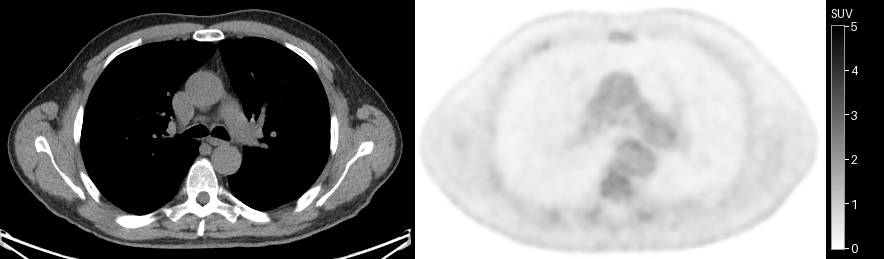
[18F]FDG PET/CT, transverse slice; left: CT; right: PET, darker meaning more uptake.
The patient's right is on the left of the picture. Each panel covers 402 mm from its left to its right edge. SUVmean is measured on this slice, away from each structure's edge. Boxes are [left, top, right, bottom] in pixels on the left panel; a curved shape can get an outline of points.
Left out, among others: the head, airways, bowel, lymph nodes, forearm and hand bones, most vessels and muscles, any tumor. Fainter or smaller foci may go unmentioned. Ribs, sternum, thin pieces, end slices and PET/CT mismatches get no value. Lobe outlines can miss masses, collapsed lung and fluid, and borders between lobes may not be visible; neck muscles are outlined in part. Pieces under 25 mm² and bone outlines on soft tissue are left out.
Thoracic level.
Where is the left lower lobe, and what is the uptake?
At [229, 152, 294, 209]; SUVmean 0.5.
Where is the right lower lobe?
Outline 197,141 196,157 176,192 163,205 145,214 124,211 182,167.
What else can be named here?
Left deep back muscles: [206, 215, 243, 234]; SUVmean 0.9
Sternum: [194, 29, 223, 40]
Left ribs: [288, 45, 317, 71] and [330, 120, 337, 154] and outline 221,188 249,208 266,215 268,220 254,220 239,213 229,197 221,193 and [295, 189, 317, 211]
Pulmonary artery: [221, 101, 254, 142]; SUVmean 1.5
Vertebrae (parts of two levels): [168, 160, 237, 221] and [198, 220, 203, 234]; SUVmean 1.6
Right deep back muscles: [165, 215, 197, 232]; SUVmean 1.0
Aorta: [186, 72, 223, 106] and [212, 143, 242, 174]; SUVmean 1.5
Right upper lobe: [81, 41, 214, 208]; SUVmean 0.4
Right scapula: outline 38,137 45,139 49,146 55,165 75,186 80,189 83,197 77,193 66,181 53,163 51,157 46,152 37,150 35,141
Right ribs: [104, 43, 135, 67] and [74, 111, 82, 144] and [83, 176, 99, 201] and [120, 212, 157, 227]
Left upper lobe: [220, 38, 329, 197]; SUVmean 0.3
Left scapula: outline 366,142 372,144 371,150 356,158 349,165 338,185 322,203 318,204 320,198 338,182 359,147